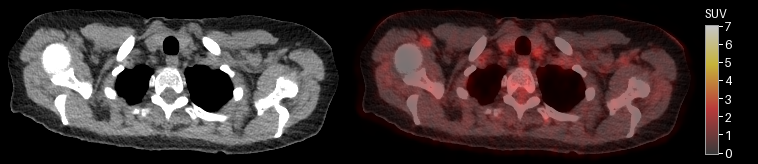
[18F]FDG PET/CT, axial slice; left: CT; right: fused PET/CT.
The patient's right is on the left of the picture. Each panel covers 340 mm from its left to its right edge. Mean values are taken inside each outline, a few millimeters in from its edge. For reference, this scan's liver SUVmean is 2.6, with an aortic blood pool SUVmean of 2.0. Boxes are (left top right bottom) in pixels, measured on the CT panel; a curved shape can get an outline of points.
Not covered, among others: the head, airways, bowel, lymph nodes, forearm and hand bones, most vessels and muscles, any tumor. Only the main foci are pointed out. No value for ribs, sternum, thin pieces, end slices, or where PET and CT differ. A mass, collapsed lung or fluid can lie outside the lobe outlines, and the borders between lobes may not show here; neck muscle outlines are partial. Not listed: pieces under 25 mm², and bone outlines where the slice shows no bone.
Lower neck and top of the chest.
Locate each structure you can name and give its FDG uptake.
Outlined structures:
Left upper lobe: (186 65 231 110); SUVmean 0.3, well below the liver
Right upper lobe: (115 67 151 103); SUVmean 0.4, well below the liver
Left thyroid lobe: (170 31 191 49)
Right thyroid lobe: (152 31 169 47)
Left deep back muscles: (172 109 192 128); SUVmean 0.8
Right deep back muscles: (139 104 164 127); SUVmean 1.0
Left clavicle: (203 37 220 55)
Right clavicle: (117 38 133 61)
Right humerus: (41 43 71 76); SUVmean 0.3
Left scapula: outline 281,76 296,82 297,92 282,100 288,119 276,136 278,113 270,107 260,114 255,103 273,91; SUVmean 0.9
Right scapula: outline 70,68 79,81 90,84 91,93 87,97 75,90 66,93 65,123 55,105 55,99 64,94 65,89 50,77; SUVmean 1.1
Vertebrae (parts of two levels): (152 72 186 118) and (186 108 194 118); SUVmean 1.9
Right ribs: (113 66 123 75) and (106 88 116 98)
Left ribs: (220 65 232 76) and (232 89 241 100) and (192 106 223 119)